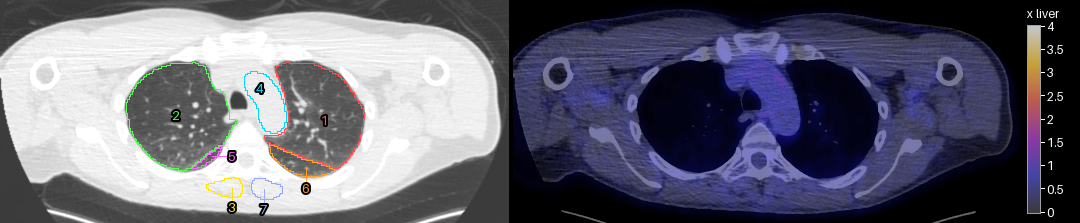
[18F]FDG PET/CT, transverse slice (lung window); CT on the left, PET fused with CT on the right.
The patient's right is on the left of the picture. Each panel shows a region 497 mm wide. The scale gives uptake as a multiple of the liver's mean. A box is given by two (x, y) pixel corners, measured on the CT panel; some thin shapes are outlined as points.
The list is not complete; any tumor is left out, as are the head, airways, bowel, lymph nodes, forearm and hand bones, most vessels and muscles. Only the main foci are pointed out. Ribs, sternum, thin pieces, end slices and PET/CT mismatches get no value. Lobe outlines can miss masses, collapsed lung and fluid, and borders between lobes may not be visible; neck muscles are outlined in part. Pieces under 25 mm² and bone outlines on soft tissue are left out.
Chest.
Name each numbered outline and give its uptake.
1: upper lobe of the left lung, about 0.2 x liver
2: upper lobe of the right lung, about 0.2 x liver
3: right paraspinal muscles, about 0.5 x liver
4: aorta, about 0.8 x liver
5: lower lobe of the right lung
6: lower lobe of the left lung
7: left paraspinal muscles, about 0.5 x liver
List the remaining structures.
Left clavicle: (261, 43)-(276, 62)
Right clavicle: (200, 37)-(219, 61); about 0.6 x liver
Left humerus: (423, 57)-(449, 85); about 0.2 x liver
Right humerus: (30, 57)-(59, 89); about 0.2 x liver
Left scapula: outline (395, 138) (405, 139) (407, 141) (405, 148) (398, 153) (389, 154) (380, 169) (367, 183) (355, 192) (343, 196) (345, 192) (359, 187) (376, 171)
Right scapula: outline (78, 127) (93, 128) (120, 168) (146, 186) (138, 186) (131, 182) (98, 143) (88, 142) (78, 134)
Sternum: (219, 33)-(267, 52)
Vertebrae (parts of two levels): (229, 123)-(262, 145) and (212, 151)-(279, 180); about 0.5 x liver
Right ribs: (169, 47)-(194, 60) and (129, 67)-(143, 83) and (115, 97)-(123, 111) and (118, 121)-(126, 143) and outline (225, 149) (227, 159) (209, 174) (197, 173) (196, 176) (179, 179) (154, 173) (137, 154) (140, 152) (169, 172) (188, 174) (208, 167)
Left ribs: (289, 46)-(311, 60) and (341, 69)-(356, 86) and (365, 103)-(373, 119) and (361, 132)-(371, 151) and outline (264, 147) (266, 147) (269, 156) (280, 167) (295, 177) (303, 179) (282, 177) (262, 158) and (306, 167)-(351, 188)